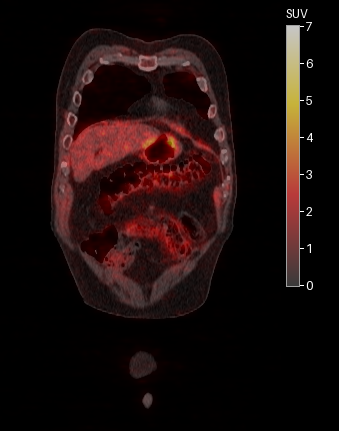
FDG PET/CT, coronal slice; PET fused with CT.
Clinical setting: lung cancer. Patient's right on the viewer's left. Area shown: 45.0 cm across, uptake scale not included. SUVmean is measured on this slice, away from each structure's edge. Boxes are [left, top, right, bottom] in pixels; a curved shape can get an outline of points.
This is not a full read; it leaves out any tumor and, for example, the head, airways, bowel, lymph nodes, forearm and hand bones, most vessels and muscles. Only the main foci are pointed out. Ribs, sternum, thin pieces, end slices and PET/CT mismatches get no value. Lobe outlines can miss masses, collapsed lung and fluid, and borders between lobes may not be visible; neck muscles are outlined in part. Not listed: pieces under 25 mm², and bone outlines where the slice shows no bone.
The plane lies in the front part of the trunk.
Liver [71, 124, 159, 181]: SUVmean 1.9. The right middle lobe is at [75, 84, 149, 136], SUVmean 0.3. Left upper lobe [166, 75, 208, 117]: SUVmean 0.3. The right upper lobe is at [84, 67, 146, 93], SUVmean 0.3. Stomach [142, 135, 180, 162]: SUVmean 1.7; in or next to it: peak SUV 4.6 in this picture. The right ventricle is at [155, 99, 166, 110]. Sternum at [137, 54, 157, 70]. Right ribs at [100, 56, 107, 63] and [82, 69, 92, 83] and [73, 92, 80, 104] and [67, 112, 77, 125] and [63, 135, 70, 147] and [61, 161, 65, 166]. Left ribs at [183, 62, 188, 65] and [194, 79, 206, 91] and [207, 105, 215, 117] and [214, 129, 223, 140] and [220, 150, 226, 160].